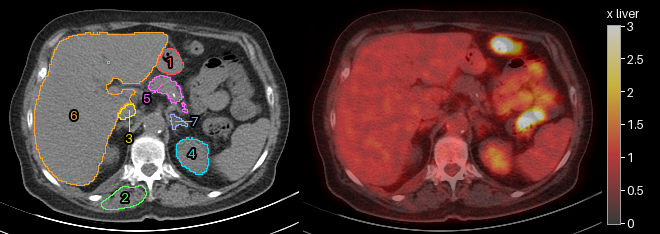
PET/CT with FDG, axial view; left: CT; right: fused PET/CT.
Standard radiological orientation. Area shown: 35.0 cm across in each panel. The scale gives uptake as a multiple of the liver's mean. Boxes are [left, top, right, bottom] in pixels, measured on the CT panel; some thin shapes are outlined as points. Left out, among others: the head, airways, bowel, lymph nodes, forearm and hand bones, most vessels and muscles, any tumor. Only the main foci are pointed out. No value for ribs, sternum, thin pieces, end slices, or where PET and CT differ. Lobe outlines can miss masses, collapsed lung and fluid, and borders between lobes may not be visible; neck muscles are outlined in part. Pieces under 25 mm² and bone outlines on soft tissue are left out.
The slice passes through the abdomen.
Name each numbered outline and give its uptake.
1: stomach, mean uptake 0.9 times the liver's
2: right deep back muscles, mean uptake 0.4 times the liver's
3: inferior vena cava
4: left kidney, mean uptake 1.4 times the liver's
5: pancreas, mean uptake 0.6 times the liver's
6: liver, mean uptake on this slice 0.9 times the whole liver's mean
7: left adrenal gland
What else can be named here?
Right adrenal gland: [116, 121, 129, 130]
Right kidney: [103, 146, 117, 163]
Spleen: [214, 118, 269, 180]; mean uptake 0.9 times the liver's
Aorta: [143, 112, 165, 133]; mean uptake 0.8 times the liver's
Portal and splenic vein: [108, 85, 121, 93] and [170, 103, 178, 110]
Left deep back muscles: [155, 184, 202, 205]; mean uptake 0.3 times the liver's
Vertebra: [129, 137, 170, 197]; mean uptake 1.0 times the liver's
Right ribs: [38, 74, 43, 80] and [28, 110, 31, 128] and [122, 167, 131, 178] and [43, 170, 58, 185] and [89, 196, 100, 200]
Left ribs: [268, 92, 273, 105] and [253, 152, 266, 170] and [165, 166, 178, 177] and [208, 192, 219, 196]
Further areas of uptake in the abdomen or pelvis: [214, 109, 240, 129] and [188, 36, 217, 52]; brightest of these: peak above 3 times the liver's mean, the top of the scale.